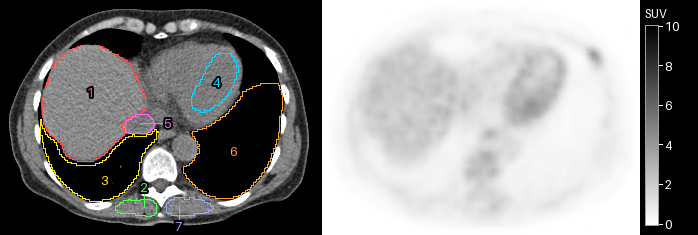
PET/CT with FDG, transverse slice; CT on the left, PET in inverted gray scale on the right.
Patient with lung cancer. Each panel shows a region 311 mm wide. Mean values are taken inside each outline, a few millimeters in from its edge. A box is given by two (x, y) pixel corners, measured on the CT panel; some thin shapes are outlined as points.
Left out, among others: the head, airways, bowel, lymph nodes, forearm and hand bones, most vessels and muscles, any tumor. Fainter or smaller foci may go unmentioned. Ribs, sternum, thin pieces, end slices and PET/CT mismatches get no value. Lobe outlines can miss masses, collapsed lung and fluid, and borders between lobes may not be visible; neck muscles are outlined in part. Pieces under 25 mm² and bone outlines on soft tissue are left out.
Lower chest and upper abdomen.
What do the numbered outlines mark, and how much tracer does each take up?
1: liver, SUVmean 2.1
2: right deep back muscles, SUVmean 1.0
3: right lower lobe, SUVmean 0.6
4: left ventricle, SUVmean 2.3
5: inferior vena cava, SUVmean 1.1
6: left lower lobe, SUVmean 0.4
7: left deep back muscles, SUVmean 1.2
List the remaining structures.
Right middle lobe: (78, 29)-(136, 53)
Left upper lobe: (228, 34)-(278, 90); SUVmean 0.4
Myocardium: outline (217, 46) (228, 46) (241, 57) (244, 68) (241, 87) (221, 116) (205, 124) (195, 124) (180, 113) (177, 94) (195, 66); SUVmean 2.5
Right ventricle: (146, 42)-(216, 99); SUVmean 1.4
Aorta: (172, 134)-(196, 161); SUVmean 1.4
Vertebra: (143, 148)-(176, 181) and (142, 186)-(179, 205); SUVmean 2.4
Right ribs: (40, 59)-(51, 78) and (34, 91)-(39, 108) and (35, 125)-(39, 142) and (45, 160)-(59, 184) and (85, 202)-(108, 209)
Left ribs: (265, 46)-(281, 70) and (282, 85)-(288, 102) and (282, 114)-(285, 132) and (268, 146)-(279, 170) and (220, 191)-(250, 205)